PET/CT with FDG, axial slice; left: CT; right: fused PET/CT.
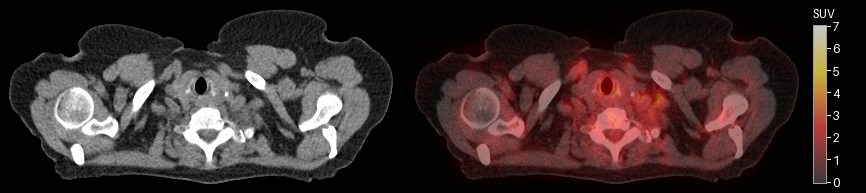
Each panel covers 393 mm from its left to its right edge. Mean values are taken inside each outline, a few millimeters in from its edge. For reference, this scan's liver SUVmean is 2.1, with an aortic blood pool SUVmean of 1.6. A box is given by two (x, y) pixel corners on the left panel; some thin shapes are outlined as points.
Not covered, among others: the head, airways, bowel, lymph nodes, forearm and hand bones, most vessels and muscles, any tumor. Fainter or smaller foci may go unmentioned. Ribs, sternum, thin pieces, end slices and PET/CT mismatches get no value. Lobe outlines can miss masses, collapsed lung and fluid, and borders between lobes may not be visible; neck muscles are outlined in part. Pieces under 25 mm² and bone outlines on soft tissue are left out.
Level of the thoracic inlet.
Right thyroid lobe at (177, 82)-(186, 102). Left deep back muscles, (218, 142)-(243, 164), SUVmean 1.3. Right deep back muscles (173, 142)-(202, 164): SUVmean 1.5. Left clavicle at (245, 71)-(265, 89). Right clavicle: (132, 80)-(154, 112). The right humerus is at (54, 87)-(93, 129), SUVmean 0.7. Left scapula (300, 93)-(341, 157): SUVmean 1.4. Right scapula (78, 116)-(117, 137) and (71, 144)-(83, 164): SUVmean 1.4. Vertebrae (parts of three levels), (198, 108)-(209, 112) and outline (210, 109) (218, 111) (223, 120) (222, 127) (196, 128) (195, 135) (206, 143) (214, 142) (219, 133) (229, 134) (229, 138) (215, 146) (211, 161) (207, 161) (203, 148) (197, 142) (189, 141) (183, 133) (176, 132) (175, 128) (179, 125) (189, 128) (193, 114) and (223, 128)-(243, 141), SUVmean 2.3. Left rib: (245, 129)-(252, 135).
Focal uptake in the lower neck, left of the midline, at (248, 92)-(257, 105): peak SUV 3.9 in this picture. Focal uptake in the lower neck, near the midline, at (205, 86)-(212, 96): peak SUV 3.4 in this picture.